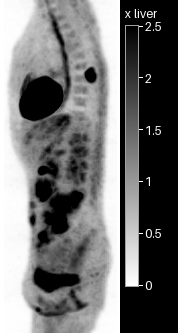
FDG PET maximum intensity projection (MIP), lateral view, front of the body on the left, shoulders to thighs, in inverted gray scale.
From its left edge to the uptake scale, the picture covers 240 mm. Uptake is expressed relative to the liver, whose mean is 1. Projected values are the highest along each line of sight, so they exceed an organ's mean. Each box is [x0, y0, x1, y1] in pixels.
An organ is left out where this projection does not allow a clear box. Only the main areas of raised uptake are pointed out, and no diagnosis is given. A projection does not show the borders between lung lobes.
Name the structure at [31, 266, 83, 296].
Urinary bladder, peak above 2.5 times the liver's mean, the top of the scale.
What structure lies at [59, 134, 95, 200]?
Kidney region, peak above 2.5 times the liver's mean, the top of the scale.
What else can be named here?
Stomach: [21, 111, 75, 181]; peak above 2.5 times the liver's mean, the top of the scale
Heart: [18, 70, 70, 122]; peak above 2.5 times the liver's mean, the top of the scale
A focus of increased uptake lies at the level of the chest, at [83, 66, 97, 84]; peak above 2.5 times the liver's mean, the top of the scale. Increased uptake at the level of the chest covers [47, 8, 72, 113] (peak above 2.5 times the liver's mean, the top of the scale). Focal uptake at the level of the region below the hip bones, at [42, 311, 64, 317]: peak uptake 2.3 times the liver's mean. A focus of increased uptake lies at the level of the chest, at [98, 61, 104, 77]; peak uptake 1.7 times the liver's mean.
Further areas of uptake project over the abdomen or pelvis at [36, 192, 84, 248], [37, 158, 58, 176], [38, 178, 55, 203], [69, 289, 86, 309], [29, 214, 35, 225] and [44, 148, 51, 153]; brightest of these: peak above 2.5 times the liver's mean, the top of the scale.